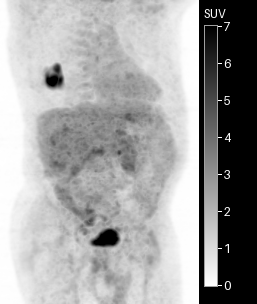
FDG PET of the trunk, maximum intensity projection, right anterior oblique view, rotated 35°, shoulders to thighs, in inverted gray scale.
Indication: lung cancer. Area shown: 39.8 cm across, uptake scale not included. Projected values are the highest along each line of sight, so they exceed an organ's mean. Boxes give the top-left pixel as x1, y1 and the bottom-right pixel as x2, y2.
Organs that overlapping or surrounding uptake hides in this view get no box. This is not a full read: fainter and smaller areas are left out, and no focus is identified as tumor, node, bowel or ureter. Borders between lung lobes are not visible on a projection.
Visible uptake, head to foot:
Liver: x1=35 y1=99 x2=155 y2=186; projected value about SUV 2.9
Right kidney: x1=44 y1=122 x2=80 y2=175; peak SUV 4.6 in this picture
Left kidney: x1=108 y1=128 x2=141 y2=177; peak SUV 5.4 in this picture
Urinary bladder: x1=87 y1=227 x2=121 y2=250; peak over SUV 7, where the scale ends
There is a focus of increased uptake in the right lung field, in or next to the right lower lobe (peak over SUV 7, where the scale ends), at x1=43 y1=62 x2=64 y2=88.
Further areas of uptake project over the abdomen or pelvis at x1=86 y1=146 x2=105 y2=158, x1=71 y1=165 x2=79 y2=175, x1=84 y1=207 x2=94 y2=214 and x1=87 y1=216 x2=94 y2=222; brightest of these: peak SUV 5.0 in this picture.